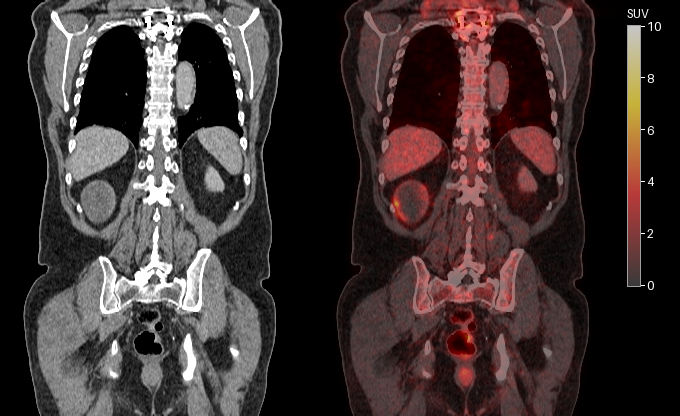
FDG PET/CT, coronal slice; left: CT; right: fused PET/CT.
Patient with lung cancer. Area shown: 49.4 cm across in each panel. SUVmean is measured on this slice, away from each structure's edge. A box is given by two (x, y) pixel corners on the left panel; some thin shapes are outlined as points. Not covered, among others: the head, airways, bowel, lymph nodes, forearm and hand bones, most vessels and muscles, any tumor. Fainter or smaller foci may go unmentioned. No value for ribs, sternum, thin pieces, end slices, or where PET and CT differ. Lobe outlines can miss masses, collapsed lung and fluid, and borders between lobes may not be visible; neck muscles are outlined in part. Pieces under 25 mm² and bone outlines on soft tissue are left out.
The plane lies in the back part of the trunk.
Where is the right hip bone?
At (112, 341)-(116, 353).
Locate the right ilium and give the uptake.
At (100, 257)-(117, 312); SUVmean 1.8.
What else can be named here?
Spleen: (197, 127)-(241, 173); SUVmean 2.3, similar to the liver
Left deep back muscles: (160, 206)-(196, 261) and (168, 0)-(179, 14); SUVmean 1.1
Right deep back muscles: (113, 201)-(152, 273) and (134, 0)-(149, 16); SUVmean 1.0
Left scapula: outline (256, 7) (258, 9) (257, 16) (243, 30) (243, 38) (248, 51) (252, 75) (252, 95) (250, 96) (250, 67) (247, 52) (239, 33) (240, 30) (235, 25) (225, 23) (224, 19) (230, 24) (238, 24) (240, 26) (248, 20)
Left hip bone: (182, 334)-(194, 379)
Right gluteus maximus: (40, 289)-(89, 415); SUVmean 0.5
Left ilium: (182, 249)-(210, 310); SUVmean 1.9
Vertebrae (parts of 15 levels): (176, 17)-(179, 21) and (137, 19)-(141, 25) and (150, 22)-(165, 33) and (164, 34)-(172, 40) and (152, 37)-(154, 40) and (166, 43)-(170, 50) and (151, 47)-(172, 63) and (150, 64)-(171, 78) and (150, 77)-(171, 91) and (148, 92)-(171, 104) and (148, 107)-(170, 121) and (148, 122)-(170, 136) and (147, 137)-(153, 149) and (164, 137)-(169, 149) and (145, 154)-(152, 170) and (164, 157)-(170, 170) and (133, 174)-(174, 205) and (143, 199)-(147, 201) and (166, 199)-(170, 205) and (180, 204)-(182, 207) and (153, 208)-(159, 220) and (153, 227)-(157, 243) and outline (154, 244) (156, 244) (157, 258) (151, 262) (152, 265) (149, 269) (145, 269) (151, 261) (150, 257) and (152, 259)-(169, 273) and (135, 270)-(153, 278) and (153, 270)-(160, 278); SUVmean 2.4 away from the focus
Right lower lobe: (75, 49)-(146, 145); SUVmean 0.7, well below the liver
Left lower lobe: (178, 36)-(241, 145); SUVmean 0.7, well below the liver
Liver: (70, 127)-(128, 179); SUVmean 2.6
Right ischium: (110, 371)-(116, 376)
Right scapula: outline (52, 11) (55, 11) (61, 25) (67, 32) (80, 32) (84, 24) (86, 24) (83, 33) (71, 36) (69, 41) (63, 84) (67, 110) (64, 108) (62, 91) (67, 37) (52, 20); SUVmean 0.9
Left ribs: (184, 13)-(208, 20) and (215, 24)-(224, 33) and (176, 28)-(180, 35) and (223, 37)-(230, 48) and (172, 45)-(176, 53) and (227, 54)-(234, 65) and (233, 71)-(238, 81) and (236, 88)-(241, 100) and (238, 112)-(243, 125) and (172, 120)-(173, 125) and (241, 137)-(245, 149) and (171, 139)-(175, 147) and (172, 161)-(177, 171) and (244, 174)-(248, 183) and (233, 201)-(237, 209)
Left kidney: (205, 167)-(223, 190)
Left gluteus medius: (203, 257)-(232, 329); SUVmean 0.6
Right ribs: outline (127, 19) (135, 21) (136, 23) (133, 25) (129, 25) (128, 23) (119, 23) (118, 25) (112, 25) (111, 27) (106, 27) (105, 29) (98, 31) (106, 22) (126, 21) and (139, 32)-(145, 38) and (86, 37)-(95, 46) and (146, 47)-(150, 53) and (84, 51)-(90, 59) and (148, 60)-(150, 65) and (80, 64)-(86, 72) and (76, 79)-(83, 87) and (74, 94)-(80, 106) and (70, 118)-(75, 128) and (144, 118)-(146, 126) and (68, 139)-(74, 151) and (140, 139)-(145, 145) and (139, 161)-(144, 168) and (66, 172)-(70, 183) and (77, 204)-(81, 211)
Left femur: (231, 349)-(237, 357)
Right gluteus medius: (78, 260)-(102, 316); SUVmean 0.6
Sacrum: (115, 277)-(184, 308); SUVmean 1.9
Left gluteus maximus: (218, 289)-(259, 415); SUVmean 0.6
Left upper lobe: (181, 24)-(223, 50); SUVmean 0.5, well below the liver
Aorta: (176, 62)-(194, 110); SUVmean 1.7, below the liver
Right upper lobe: (91, 26)-(140, 61); SUVmean 0.6, well below the liver
There is a focus of increased uptake in the lower neck or upper chest, right of the midline, next to the right deep back muscles and the spine (peak SUV 4.8 in this picture), at (139, 0)-(154, 29). A focus of increased uptake lies in the lower neck or upper chest, left of the midline, next to the spine, at (165, 17)-(176, 27); peak SUV 4.8 in this picture. Focal uptake at the edge of the spine, at (151, 24)-(157, 27): peak SUV 4.7 in this picture. Focal uptake in the lower neck or upper chest, left of the midline, next to the left deep back muscles, at (169, 11)-(173, 12): peak SUV 3.7 in this picture.
There is increased uptake outside the named organs at (151, 334)-(157, 342), (150, 371)-(153, 374) and (150, 354)-(152, 357) (brightest of these: peak SUV 5.2 in this picture). Uptake is also increased at (81, 199)-(85, 207) and (83, 210)-(87, 216) (brightest of these: peak SUV 5.9 in this picture).